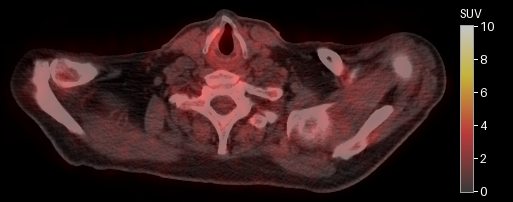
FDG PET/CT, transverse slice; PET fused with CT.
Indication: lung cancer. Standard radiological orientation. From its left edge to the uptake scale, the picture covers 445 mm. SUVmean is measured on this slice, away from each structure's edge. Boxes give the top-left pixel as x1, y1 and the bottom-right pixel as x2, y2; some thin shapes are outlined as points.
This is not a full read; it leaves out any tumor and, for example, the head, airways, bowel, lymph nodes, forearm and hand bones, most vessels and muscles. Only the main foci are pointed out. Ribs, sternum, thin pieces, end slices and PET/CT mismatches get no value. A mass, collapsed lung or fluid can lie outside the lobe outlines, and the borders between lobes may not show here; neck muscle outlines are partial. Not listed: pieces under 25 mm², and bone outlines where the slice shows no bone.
The slice passes through the thoracic inlet.
| Structure | Location | Uptake |
|---|---|---|
| left deep back muscles | x1=231 y1=123 x2=260 y2=151 | SUVmean about 1.5 |
| right deep back muscles | x1=180 y1=115 x2=213 y2=146 | SUVmean about 1.4 |
| left clavicle | x1=318 y1=48 x2=345 y2=75 | SUVmean about 1.1 |
| right clavicle | x1=50 y1=60 x2=97 y2=85 | SUVmean about 1.7 |
| left humerus | x1=389 y1=51 x2=415 y2=83 | SUVmean about 1.1 |
| left scapula | x1=286 y1=106 x2=341 y2=151 and outline 388,105 400,108 371,132 360,150 347,157 332,156 338,143 353,136 373,112 and x1=346 y1=67 x2=369 y2=85 | SUVmean about 1.4 |
| right scapula | outline 36,61 49,65 48,88 82,133 72,131 35,100 31,78 | SUVmean about 1.3 |
| vertebrae (parts of three levels) | x1=204 y1=71 x2=237 y2=85 and outline 204,86 214,91 239,86 243,96 253,101 247,114 231,124 225,140 225,153 218,153 220,137 214,123 205,114 177,106 181,95 199,97 and x1=251 y1=114 x2=265 y2=126 | SUVmean about 2.3 |
| right rib | x1=171 y1=95 x2=179 y2=101 | - |
| left ribs | x1=240 y1=83 x2=281 y2=99 and x1=262 y1=110 x2=275 y2=120 | - |
A focus of increased uptake lies in the lower neck, near the midline, at x1=213 y1=31 x2=220 y2=42; peak SUV 3.9 in this picture.